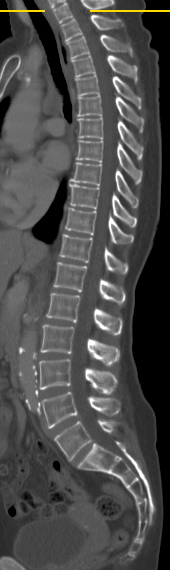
The yellow line on this side view shows where the following axial slice lies.
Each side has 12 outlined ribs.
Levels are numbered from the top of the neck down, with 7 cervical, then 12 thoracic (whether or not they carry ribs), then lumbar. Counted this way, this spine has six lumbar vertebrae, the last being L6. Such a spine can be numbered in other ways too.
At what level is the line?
The line crosses the T1 vertebral body.
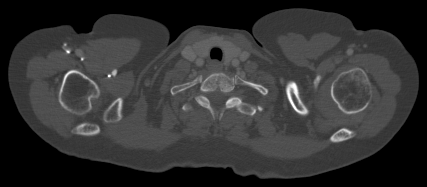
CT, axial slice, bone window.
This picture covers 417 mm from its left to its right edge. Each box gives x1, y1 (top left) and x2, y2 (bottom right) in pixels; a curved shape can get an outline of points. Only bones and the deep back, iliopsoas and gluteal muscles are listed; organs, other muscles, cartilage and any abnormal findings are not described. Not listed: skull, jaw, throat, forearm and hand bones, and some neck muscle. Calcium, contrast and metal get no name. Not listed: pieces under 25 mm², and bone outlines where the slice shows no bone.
Structures:
- T1 vertebra: x1=200 y1=73 x2=233 y2=92 and x1=196 y1=96 x2=213 y2=117 and x1=226 y1=104 x2=233 y2=107
- Part of T2: x1=226 y1=98 x2=255 y2=115 and x1=183 y1=104 x2=190 y2=110 and x1=200 y1=96 x2=208 y2=101
- Left 1st rib: x1=240 y1=80 x2=267 y2=93
- Left 2nd rib: x1=252 y1=104 x2=261 y2=110
- Right 1st rib: x1=171 y1=79 x2=197 y2=93
- Left clavicle: x1=286 y1=81 x2=308 y2=114
- Right clavicle: x1=104 y1=98 x2=124 y2=121
- Left humerus: x1=330 y1=67 x2=371 y2=114
- Right humerus: x1=58 y1=69 x2=100 y2=116
- Left scapula: x1=330 y1=128 x2=353 y2=142 and x1=313 y1=75 x2=320 y2=91
- Right scapula: x1=74 y1=122 x2=99 y2=135
- Left deep back muscles: x1=222 y1=111 x2=247 y2=135
- Right deep back muscles: x1=183 y1=108 x2=210 y2=132